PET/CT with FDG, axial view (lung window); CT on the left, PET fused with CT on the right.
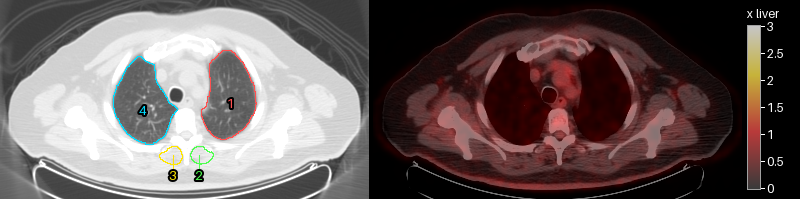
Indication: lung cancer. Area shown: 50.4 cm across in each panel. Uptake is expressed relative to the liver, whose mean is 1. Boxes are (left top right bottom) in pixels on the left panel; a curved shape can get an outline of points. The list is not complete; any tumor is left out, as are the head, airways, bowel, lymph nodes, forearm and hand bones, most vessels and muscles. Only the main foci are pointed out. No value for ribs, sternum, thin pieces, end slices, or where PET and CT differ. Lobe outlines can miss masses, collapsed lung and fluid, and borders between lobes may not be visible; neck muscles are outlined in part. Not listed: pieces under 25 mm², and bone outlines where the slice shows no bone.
Chest.
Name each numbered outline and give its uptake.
1: upper lobe of the left lung, about 0.3 x liver
2: left paraspinal muscles, about 0.3 x liver
3: right paraspinal muscles, about 0.4 x liver
4: upper lobe of the right lung, about 0.3 x liver
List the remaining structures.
Left scapula: outline 291,108 298,110 301,119 299,123 286,129 287,142 281,156 274,155 275,142 271,137 251,143 237,155 245,145 265,134 287,109; about 0.3 x liver
Right scapula: outline 76,106 81,107 86,116 105,134 123,145 131,153 131,157 115,143 98,138 95,143 98,156 92,158 82,142 83,131 65,122 66,115; about 0.4 x liver
Sternum: (163 34 205 54)
Vertebrae (parts of three levels): (178 109 190 112) and (176 112 195 133) and outline 195,137 199,138 200,141 189,149 186,164 181,147 173,142 172,139 179,138 187,142 and (205 146 210 150) and (163 147 168 150); about 0.7 x liver
Right ribs: (144 49 155 61) and outline 129,53 130,55 122,72 117,80 112,83 118,66 124,57 and (105 103 114 126) and (122 139 161 151)
Left ribs: outline 237,48 239,48 248,58 256,73 260,86 255,82 and (251 104 262 128) and (217 144 232 148)